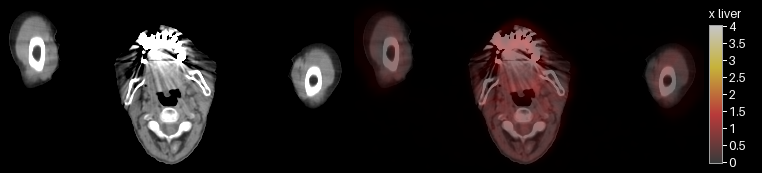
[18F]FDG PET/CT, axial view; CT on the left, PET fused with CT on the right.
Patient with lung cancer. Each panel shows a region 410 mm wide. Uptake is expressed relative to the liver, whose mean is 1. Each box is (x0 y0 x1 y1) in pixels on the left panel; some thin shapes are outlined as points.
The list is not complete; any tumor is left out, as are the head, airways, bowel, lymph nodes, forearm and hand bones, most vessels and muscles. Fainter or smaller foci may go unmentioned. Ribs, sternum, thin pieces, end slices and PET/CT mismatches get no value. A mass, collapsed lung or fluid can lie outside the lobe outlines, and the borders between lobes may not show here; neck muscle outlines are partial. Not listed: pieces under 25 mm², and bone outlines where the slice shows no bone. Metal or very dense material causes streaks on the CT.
Level of the upper cervical spine.
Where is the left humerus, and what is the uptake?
At (305 65 321 94); mean uptake 0.3 times the liver's.
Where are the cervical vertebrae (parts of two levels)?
At (161 108 177 122) and (149 122 155 126) and (181 122 190 127) and (150 124 188 140).
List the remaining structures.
Right humerus: (29 35 44 69); mean uptake 0.3 times the liver's